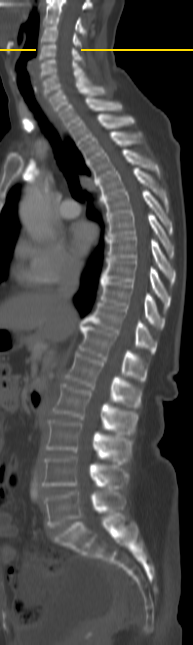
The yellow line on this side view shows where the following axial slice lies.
The line runs through the body of C4.
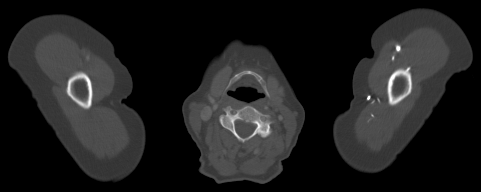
Axial CT, bone window.
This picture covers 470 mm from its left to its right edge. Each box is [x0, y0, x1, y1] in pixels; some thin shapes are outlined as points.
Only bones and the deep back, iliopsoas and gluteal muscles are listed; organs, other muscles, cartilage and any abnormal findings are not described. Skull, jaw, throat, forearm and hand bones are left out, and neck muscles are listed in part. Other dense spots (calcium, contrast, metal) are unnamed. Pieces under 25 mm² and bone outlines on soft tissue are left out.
[{"structure": "C4", "location": "[219, 106, 271, 142]"}, {"structure": "left humerus", "location": "[386, 66, 412, 106]"}, {"structure": "right humerus", "location": "[66, 71, 93, 109]"}]